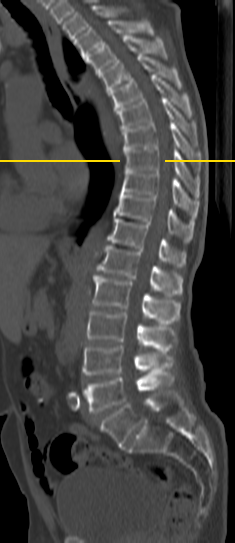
The yellow line on this side view shows where the following axial slice lies.
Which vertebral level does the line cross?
The line runs through the body of T9.
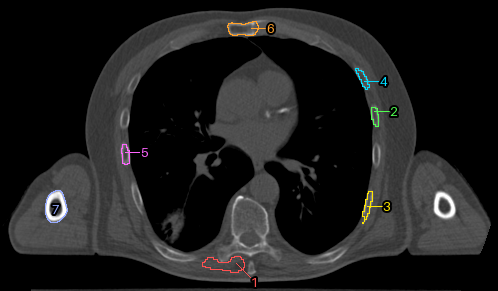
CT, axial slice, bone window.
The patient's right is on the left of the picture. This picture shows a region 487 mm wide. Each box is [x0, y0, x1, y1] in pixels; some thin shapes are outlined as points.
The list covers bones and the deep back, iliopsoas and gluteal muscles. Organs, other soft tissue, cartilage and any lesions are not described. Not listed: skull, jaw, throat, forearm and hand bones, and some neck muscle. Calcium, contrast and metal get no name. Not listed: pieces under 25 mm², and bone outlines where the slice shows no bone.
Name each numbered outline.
1: right paraspinal muscles
2: left rib 6
3: left rib 8
4: left rib 5
5: right rib 7
6: sternum
7: right humerus
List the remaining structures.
Part of T8: [248, 261, 255, 273]
T9: [218, 196, 281, 261]
Left rib 4: [325, 43, 332, 52]
Left rib 7: [373, 144, 380, 167]
Left rib 9: [307, 248, 344, 263]
Right rib 5: [128, 74, 140, 92]
Right rib 6: [121, 110, 129, 129]
Right rib 8: [131, 184, 143, 213]
Right rib 9: [153, 242, 197, 261]
Left humerus: [433, 190, 455, 220]
Left paraspinal muscles: [258, 256, 293, 270]